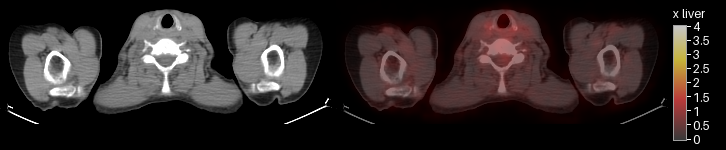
PET/CT with FDG, axial slice; left: CT; right: fused PET/CT.
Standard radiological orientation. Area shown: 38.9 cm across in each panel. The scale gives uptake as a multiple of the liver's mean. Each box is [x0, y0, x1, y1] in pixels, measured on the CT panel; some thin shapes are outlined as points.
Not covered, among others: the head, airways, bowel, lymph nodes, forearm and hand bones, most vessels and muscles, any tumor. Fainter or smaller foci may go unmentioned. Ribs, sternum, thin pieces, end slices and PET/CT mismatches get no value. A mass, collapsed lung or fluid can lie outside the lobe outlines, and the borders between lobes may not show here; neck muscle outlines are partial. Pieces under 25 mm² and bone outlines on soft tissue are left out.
Lower neck.
Anatomy and uptake:
Left deep back muscles (part): [172, 73, 189, 89]
Right deep back muscles (part): [138, 70, 158, 89]; mean uptake 0.3 times the liver's
Left humerus: [262, 44, 283, 76]; mean uptake 0.3 times the liver's
Right humerus: [45, 50, 69, 85]; mean uptake 0.4 times the liver's
Left scapula: [260, 81, 278, 88]
Right scapula: [51, 84, 71, 94]
Cervical vertebrae (parts of two levels): [142, 39, 190, 54] and [177, 54, 186, 58] and [142, 55, 158, 65] and [158, 57, 186, 77] and [162, 78, 169, 92]; mean uptake 0.7 times the liver's